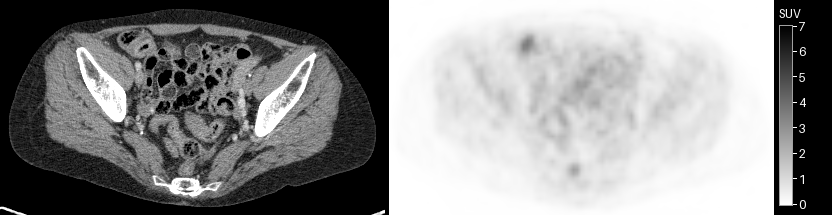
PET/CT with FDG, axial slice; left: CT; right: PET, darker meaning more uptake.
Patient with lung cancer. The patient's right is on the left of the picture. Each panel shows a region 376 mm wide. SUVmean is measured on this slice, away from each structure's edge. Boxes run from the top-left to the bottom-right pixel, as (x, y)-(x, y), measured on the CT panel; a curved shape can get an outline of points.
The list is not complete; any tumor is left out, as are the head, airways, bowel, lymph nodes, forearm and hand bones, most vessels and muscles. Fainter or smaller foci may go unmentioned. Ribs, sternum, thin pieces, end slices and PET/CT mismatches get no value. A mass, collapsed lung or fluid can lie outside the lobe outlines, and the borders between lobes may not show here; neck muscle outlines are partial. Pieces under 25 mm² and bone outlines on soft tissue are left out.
Pelvic level.
Anatomy and uptake:
Right external iliac artery: (134, 62)-(141, 70)
Left external iliac vein: (243, 79)-(252, 94)
Right external iliac vein: (134, 71)-(144, 84)
Left gluteus maximus: outline (320, 131) (327, 132) (327, 141) (319, 150) (268, 168) (244, 184) (229, 185) (231, 177) (245, 163) (263, 152) (295, 145); SUVmean 0.5
Right gluteus maximus: outline (48, 109) (92, 134) (115, 140) (144, 166) (150, 184) (137, 181) (115, 162) (57, 139) (46, 124); SUVmean 0.5
Left gluteus medius: outline (328, 72) (335, 77) (336, 99) (335, 110) (327, 125) (302, 138) (271, 142) (283, 126) (320, 98); SUVmean 0.7
Right gluteus medius: outline (51, 54) (59, 55) (65, 85) (84, 106) (91, 121) (101, 123) (110, 131) (100, 130) (93, 122) (66, 119) (49, 104) (46, 62); SUVmean 0.8
Left gluteus minimus: outline (317, 63) (324, 63) (329, 69) (318, 93) (293, 118) (282, 122) (286, 112) (308, 87); SUVmean 0.7
Right gluteus minimus: outline (66, 48) (75, 57) (79, 78) (98, 103) (101, 113) (85, 104) (69, 84) (62, 56); SUVmean 0.6
Left iliopsoas: (251, 48)-(309, 94); SUVmean 0.8
Right iliopsoas: (77, 35)-(132, 85); SUVmean 0.8
Left ilium: outline (311, 54) (315, 54) (315, 58) (299, 98) (272, 130) (260, 136) (256, 133) (260, 103); SUVmean 1.2
Right ilium: (77, 48)-(125, 121); SUVmean 1.3
Sacrum: (153, 176)-(219, 196); SUVmean 0.9